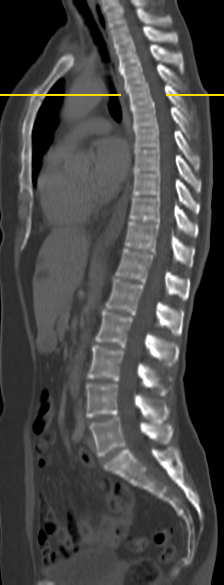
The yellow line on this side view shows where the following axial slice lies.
Level: T5.
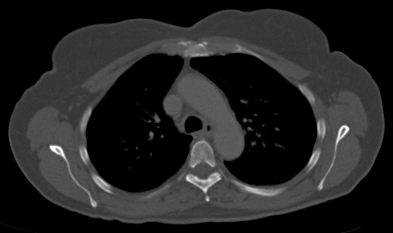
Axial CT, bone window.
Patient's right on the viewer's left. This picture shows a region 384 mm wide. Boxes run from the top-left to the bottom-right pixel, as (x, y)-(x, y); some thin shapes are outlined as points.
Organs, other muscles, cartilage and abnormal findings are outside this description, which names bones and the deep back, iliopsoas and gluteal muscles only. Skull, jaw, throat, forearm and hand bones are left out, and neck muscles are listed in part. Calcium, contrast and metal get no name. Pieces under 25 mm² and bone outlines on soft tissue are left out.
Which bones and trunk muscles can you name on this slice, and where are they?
T5 vertebra: (190, 139)-(215, 168) and (185, 173)-(221, 191). Left 2nd rib at (235, 46)-(263, 60). The left 3rd rib is at (299, 86)-(314, 105). Left 4th rib: (318, 121)-(324, 138). Left 5th rib: (307, 150)-(318, 172). The left 6th rib is at (231, 180)-(280, 195). Right 3rd rib: (81, 107)-(90, 132). The right 4th rib is at (81, 147)-(89, 165). Right 5th rib: (93, 175)-(112, 192). Sternum at (181, 41)-(208, 56). Left scapula at (318, 125)-(349, 189). Right scapula: outline (53, 144) (62, 148) (72, 175) (89, 191) (96, 203) (95, 206) (91, 204) (88, 194) (73, 181) (64, 159) (50, 149) (50, 145). The left deep back muscles are at (211, 184)-(241, 203). Right deep back muscles at (167, 186)-(200, 205).